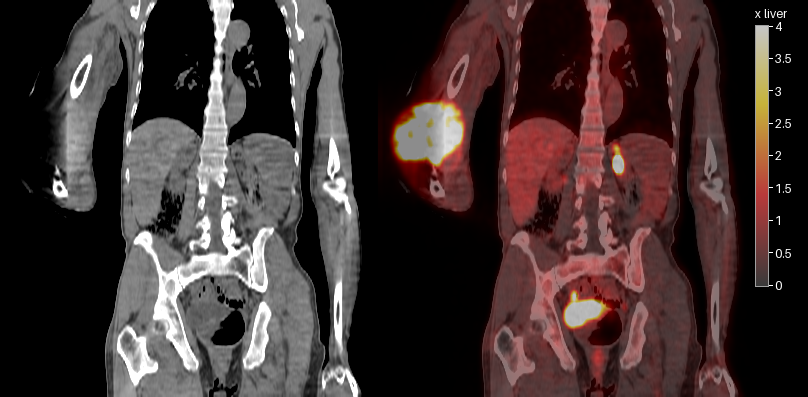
PET/CT with FDG, coronal view; left: CT; right: fused PET/CT.
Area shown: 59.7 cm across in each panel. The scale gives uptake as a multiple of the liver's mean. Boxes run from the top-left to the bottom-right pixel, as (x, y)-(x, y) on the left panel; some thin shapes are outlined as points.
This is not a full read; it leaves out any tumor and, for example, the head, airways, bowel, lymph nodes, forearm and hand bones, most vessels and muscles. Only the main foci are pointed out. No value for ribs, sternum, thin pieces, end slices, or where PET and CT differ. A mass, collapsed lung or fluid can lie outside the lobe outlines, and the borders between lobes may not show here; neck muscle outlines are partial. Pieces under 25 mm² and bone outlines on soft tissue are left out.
The plane lies in the back part of the trunk.
Structures:
Bladder: (189, 306)-(206, 321); peak above the display maximum of 4 x liver
Left kidney: (233, 147)-(254, 187); about 1.3 x liver
Right kidney: (171, 175)-(181, 190) and (178, 150)-(187, 162)
Liver: (130, 119)-(194, 224); here 1.1 times the whole liver's mean
Lower lobe of the left lung: (228, 16)-(295, 146); about 0.2 x liver
Lower lobe of the right lung: (133, 25)-(215, 133); about 0.3 x liver
Upper lobe of the left lung: (231, 0)-(280, 30); about 0.2 x liver
Upper lobe of the right lung: (144, 0)-(212, 49); about 0.2 x liver
Spleen: (245, 134)-(291, 212); about 0.7 x liver
Aorta: (227, 81)-(245, 127) and (228, 22)-(249, 49); about 0.7 x liver
Left gluteus maximus: (287, 278)-(312, 396); about 0.2 x liver
Left gluteus medius: (266, 234)-(297, 308); about 0.3 x liver
Right gluteus medius: (115, 247)-(148, 327); about 0.4 x liver
Right gluteus minimus: outline (150, 272) (155, 275) (157, 281) (157, 296) (150, 318) (144, 321) (143, 324) (136, 324) (135, 327) (131, 327) (131, 322) (138, 318) (144, 308) (146, 284); about 0.4 x liver
Left psoas muscle: (228, 159)-(240, 196)
Right psoas muscle: (179, 169)-(195, 237); about 0.4 x liver
Right iliopsoas muscle: (156, 241)-(178, 271); about 0.5 x liver
Left pelvic bone: (243, 303)-(270, 368); about 0.6 x liver
Left iliac bone: (251, 228)-(273, 293); about 0.8 x liver
Right iliac bone, acetabulum and ischium: outline (144, 231) (150, 234) (152, 246) (156, 250) (163, 271) (173, 272) (174, 269) (177, 269) (181, 290) (176, 294) (175, 305) (183, 325) (186, 343) (197, 359) (195, 371) (189, 371) (186, 368) (175, 344) (166, 337) (166, 325) (154, 318) (154, 309) (159, 293) (157, 266) (153, 262) (152, 256) (145, 252) (143, 246) (133, 243) (138, 234) (143, 234); about 0.7 x liver
Sacrum: (178, 244)-(252, 287); about 0.8 x liver
Right femur: (117, 328)-(156, 387) and (152, 319)-(168, 333); about 0.3 x liver
Left humerus: (323, 138)-(345, 196); about 0.2 x liver
Right humerus: (70, 56)-(91, 99); about 0.5 x liver
Left scapula: outline (291, 0) (295, 0) (297, 9) (296, 21) (298, 27) (301, 28) (301, 30) (303, 31) (303, 37) (301, 37) (300, 40) (297, 33) (297, 28) (295, 27) (295, 6) (293, 5)
Right scapula: (131, 0)-(139, 18)
Vertebrae (parts of 15 levels): (211, 0)-(230, 5) and (214, 6)-(230, 21) and (216, 22)-(227, 33) and (216, 34)-(223, 46) and (216, 47)-(222, 55) and (211, 63)-(220, 77) and (209, 78)-(221, 93) and (205, 94)-(223, 112) and (204, 109)-(226, 130) and (201, 131)-(226, 146) and (198, 147)-(227, 168) and (197, 169)-(227, 190) and (198, 191)-(206, 193) and (222, 194)-(236, 208) and (198, 197)-(203, 208) and (222, 213)-(233, 233) and (196, 216)-(209, 230) and (222, 228)-(239, 246) and (190, 234)-(209, 249); about 0.9 x liver
Right ribs: (146, 3)-(153, 15) and (140, 22)-(144, 33) and (139, 41)-(143, 52) and (139, 63)-(142, 74) and (136, 81)-(140, 96) and (131, 103)-(136, 118) and (127, 131)-(130, 146) and (126, 169)-(128, 180)
Left ribs: (281, 6)-(286, 18) and (287, 28)-(290, 37) and (289, 50)-(292, 62) and (290, 72)-(294, 87) and (291, 97)-(294, 108) and (295, 122)-(298, 133) and (295, 153)-(298, 165) and (293, 188)-(294, 193)
On PET there is increased uptake at (187, 291)-(230, 327), in or next to the bladder (peak above the display maximum of 4 x liver). On PET there is increased uptake at (235, 144)-(246, 174), in or next to the left kidney (peak above the display maximum of 4 x liver).
Increased uptake at the level of the lower chest or upper abdomen, 26 cm right of the midline covers (16, 100)-(85, 165) (peak above the display maximum of 4 x liver).